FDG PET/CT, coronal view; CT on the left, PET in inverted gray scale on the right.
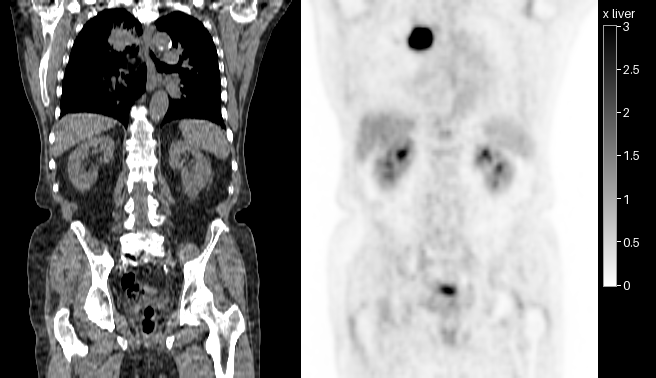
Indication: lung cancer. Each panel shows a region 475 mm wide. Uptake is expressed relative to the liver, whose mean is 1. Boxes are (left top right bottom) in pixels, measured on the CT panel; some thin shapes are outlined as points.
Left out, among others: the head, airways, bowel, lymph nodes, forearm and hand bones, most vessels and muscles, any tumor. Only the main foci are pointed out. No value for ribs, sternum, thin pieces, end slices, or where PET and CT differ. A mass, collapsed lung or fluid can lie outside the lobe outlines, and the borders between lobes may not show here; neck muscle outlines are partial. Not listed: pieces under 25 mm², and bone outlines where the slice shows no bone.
The plane lies in the back part of the trunk.
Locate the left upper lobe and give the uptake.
At (156 12 220 90); mean uptake 0.3 times the liver's.
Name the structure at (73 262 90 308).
Right gluteus minimus.
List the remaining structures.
Sacrum: (110 259 111 265)
Right lower lobe: (61 62 146 127); mean uptake 0.4 times the liver's
Left inferior pubic (ischiopubic) ramus: (165 334 173 349)
Left psoas: (159 175 171 208)
Left gluteus medius: (217 231 243 299); mean uptake 0.3 times the liver's
Right iliopsoas: (89 237 101 252)
Left kidney: (168 141 210 196); mean uptake 1.2 times the liver's
Right scapula: (41 3 64 36) and (40 50 48 105) and (69 0 79 15); mean uptake 0.5 times the liver's
Aorta: (149 91 168 121) and (154 31 169 46); mean uptake 0.8 times the liver's
Spleen: (178 119 229 158); mean uptake 0.8 times the liver's
Right psoas: (115 169 123 202)
Left iliacus: (182 234 209 261); mean uptake 0.2 times the liver's
Right ribs: (109 0 129 5) and (89 9 96 18) and (133 9 135 15) and (77 25 81 30) and (67 41 72 49) and (63 56 67 65) and (58 72 62 80) and (57 87 60 96) and (56 109 59 118) and (50 134 53 143) and (50 159 53 168) and (53 184 57 190)
Right humerus: (31 0 58 15); mean uptake 0.3 times the liver's
Left femur: (191 297 243 377); mean uptake 0.2 times the liver's
Left humerus: (230 0 256 24); mean uptake 0.2 times the liver's
Left clavicle: (194 0 202 5)
Right inferior pubic (ischiopubic) ramus and ischium: (118 337 126 349)
Right gluteus medius: (50 231 79 308); mean uptake 0.3 times the liver's
Right kidney: (68 137 114 193); mean uptake 1.1 times the liver's
Left gluteus minimus: (204 256 226 302); mean uptake 0.3 times the liver's
Left iliac vein: (164 253 174 268)
Right femur: (54 309 87 361); mean uptake 0.2 times the liver's
Pulmonary artery: (165 53 177 65); mean uptake 0.7 times the liver's
Right clavicle: (85 0 94 2)
Left ribs: (167 3 189 15) and (204 22 210 27) and (213 37 218 43) and (217 50 222 55) and (219 62 223 71) and (222 78 225 86) and (222 91 226 102) and (222 109 227 118) and (228 128 232 143) and (233 159 236 171) and (229 187 232 193)
Vertebrae (parts of 11 levels): (138 0 158 18) and (140 16 152 21) and (139 112 145 115) and (132 116 150 127) and (128 128 153 143) and (127 144 154 158) and (129 162 154 177) and (128 181 132 190) and (147 181 152 190) and (148 197 158 208) and (124 200 133 211) and (149 209 154 215) and (124 212 133 227) and (150 219 164 224) and (120 234 163 255); mean uptake 0.7 times the liver's
Right upper lobe: (68 9 140 65) and (126 50 129 52); mean uptake 0.3 times the liver's
Liver: (53 112 116 155); mean uptake on this slice 1.1 times the whole liver's mean
Right ilium and acetabulum: outline 72,222 79,222 82,225 85,243 94,256 103,256 106,253 110,266 106,278 106,286 112,309 112,330 108,330 107,327 100,327 95,321 91,321 86,311 86,300 92,286 92,272 88,256 81,246 77,234 72,230; mean uptake 0.5 times the liver's
Left ilium and acetabulum: outline 213,222 223,222 227,230 221,231 205,262 202,280 204,286 210,291 211,299 209,302 197,302 193,306 193,311 197,316 197,324 180,324 181,300 184,293 184,266 186,262 191,262 192,259 197,259 198,256 201,256 210,243; mean uptake 0.4 times the liver's
Left lower lobe: (162 78 224 127); mean uptake 0.3 times the liver's
On PET there is increased uptake at (181 150 188 158) and (196 166 199 171), in or next to the left kidney (brightest of these: peak uptake 2.7 times the liver's mean). Increased uptake in or close to the right kidney lies at (86 162 88 165) and (95 150 106 158); brightest of these: peak above 3 times the liver's mean, the top of the scale.
A focus of increased uptake lies in the right lung field, in or next to the right upper lobe, at (106 25 133 52); peak above 3 times the liver's mean, the top of the scale.
There is also increased uptake at (140 287 153 293) (peak above 3 times the liver's mean, the top of the scale), outside the named organs.